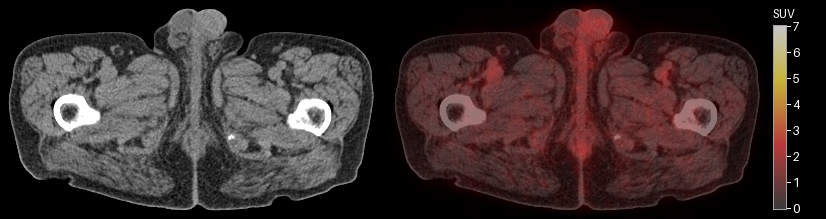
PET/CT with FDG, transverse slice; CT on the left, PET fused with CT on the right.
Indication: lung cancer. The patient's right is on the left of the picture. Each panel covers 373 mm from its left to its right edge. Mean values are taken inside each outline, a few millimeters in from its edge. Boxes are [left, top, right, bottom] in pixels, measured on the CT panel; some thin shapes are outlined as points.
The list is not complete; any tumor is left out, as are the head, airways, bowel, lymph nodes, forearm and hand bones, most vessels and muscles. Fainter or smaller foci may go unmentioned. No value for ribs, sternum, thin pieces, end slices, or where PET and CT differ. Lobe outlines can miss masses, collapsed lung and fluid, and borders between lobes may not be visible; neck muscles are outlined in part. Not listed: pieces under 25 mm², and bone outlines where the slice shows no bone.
Level of the upper thighs, below the pelvic bones.
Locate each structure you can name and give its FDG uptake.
Left gluteus maximus [225, 148, 335, 195]: SUVmean 0.7. Right gluteus maximus [47, 144, 170, 193]: SUVmean 0.6. The left femur is at [287, 98, 330, 135], SUVmean 0.8. The right femur is at [54, 94, 99, 130], SUVmean 0.7.